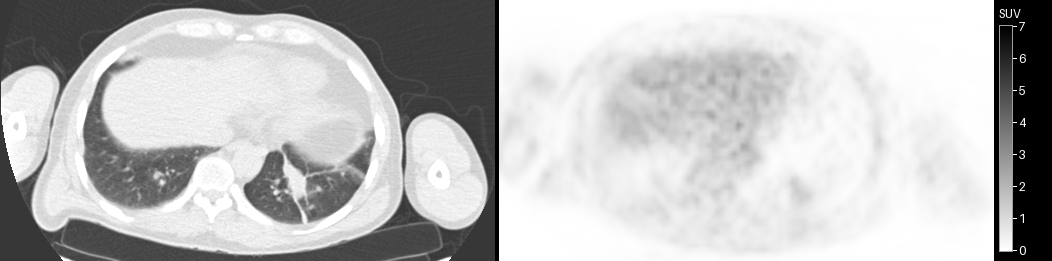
18F-FDG PET/CT, axial view (lung window); CT on the left, PET in inverted gray scale on the right.
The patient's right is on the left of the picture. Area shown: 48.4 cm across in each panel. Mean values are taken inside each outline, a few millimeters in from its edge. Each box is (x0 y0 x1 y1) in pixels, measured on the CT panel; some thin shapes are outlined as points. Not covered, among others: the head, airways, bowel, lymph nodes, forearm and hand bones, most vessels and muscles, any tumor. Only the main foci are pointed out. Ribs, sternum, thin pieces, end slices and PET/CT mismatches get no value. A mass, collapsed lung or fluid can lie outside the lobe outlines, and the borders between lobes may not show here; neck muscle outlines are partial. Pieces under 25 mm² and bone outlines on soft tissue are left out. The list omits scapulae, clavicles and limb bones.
Lower chest and upper abdomen.
| Structure | Location | Uptake |
|---|---|---|
| liver | (104 58 254 145) | SUVmean 1.5 |
| left lower lobe | (243 143 370 224) | SUVmean 0.4 |
| right lower lobe | outline 101,75 111,75 103,91 103,120 124,145 131,148 192,145 219,148 197,161 187,185 173,199 154,207 132,210 107,201 92,184 84,165 83,128 | SUVmean 0.5 |
| right middle lobe | (103 58 137 76) | - |
| left upper lobe | (355 131 374 154) | - |
| myocardium | (277 106 313 136) | - |
| right ventricle | (281 66 322 90) | - |
| aorta | (232 146 262 177) | SUVmean 1.3 |
| inferior vena cava | (192 123 233 145) | SUVmean 1.2 |
| left deep back muscles | (215 211 270 241) | SUVmean 0.6 |
| right deep back muscles | (160 206 207 231) | SUVmean 0.6 |
| vertebrae (parts of two levels) | (195 194 208 202) and (216 196 229 204) and (195 200 229 221) | - |
| right ribs | (94 48 123 77) and (77 103 86 136) and (77 155 86 187) and (168 184 195 209) and (101 203 133 221) | - |
| left ribs | (348 61 371 90) and (374 115 384 144) and (365 160 376 188) and outline 235,185 246,202 268,222 261,222 239,209 237,201 232,195 232,188 and outline 346,206 350,206 350,208 337,221 307,233 294,233 295,231 313,229 326,218 | - |